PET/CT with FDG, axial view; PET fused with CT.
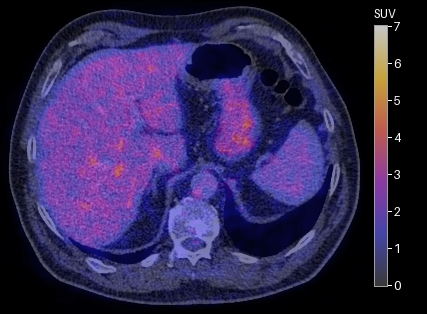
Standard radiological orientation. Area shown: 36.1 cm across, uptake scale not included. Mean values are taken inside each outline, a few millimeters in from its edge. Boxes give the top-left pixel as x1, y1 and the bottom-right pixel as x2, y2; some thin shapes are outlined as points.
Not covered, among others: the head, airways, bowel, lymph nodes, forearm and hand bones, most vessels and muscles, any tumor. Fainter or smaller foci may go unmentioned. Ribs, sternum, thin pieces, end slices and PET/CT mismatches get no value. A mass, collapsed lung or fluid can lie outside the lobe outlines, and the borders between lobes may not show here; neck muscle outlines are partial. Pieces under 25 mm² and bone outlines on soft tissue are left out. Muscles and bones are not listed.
Level of the lung bases and upper abdomen.
Right adrenal gland: x1=147 y1=172 x2=160 y2=197. Liver, x1=36 y1=42 x2=197 y2=245, SUVmean about 2.3. Left lower lobe outline 330,167 331,175 322,206 308,231 274,254 253,254 236,245 224,223 226,189 231,193 232,208 243,220 252,224 272,223 316,195 324,185: SUVmean about 0.5. Right lower lobe: outline 76,244 113,255 125,255 152,248 143,259 126,263 116,262 97,252 83,251. Spleen, x1=250 y1=121 x2=322 y2=203, SUVmean about 1.8. Stomach x1=180 y1=41 x2=262 y2=162: SUVmean about 1.6; within 1 cm of its outline or inside it: peak SUV 4.1 in this picture. The aorta is at x1=190 y1=172 x2=217 y2=197, SUVmean about 1.8. Inferior vena cava x1=152 y1=155 x2=177 y2=171: SUVmean about 2.0. The portal and splenic vein is at x1=126 y1=96 x2=143 y2=129.